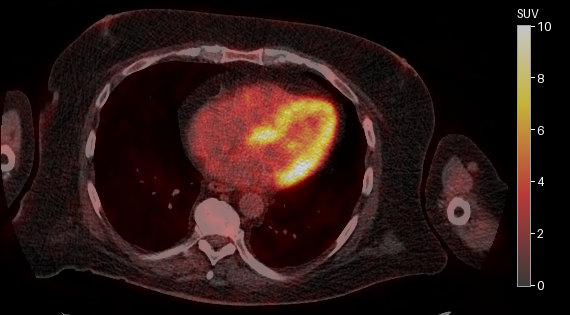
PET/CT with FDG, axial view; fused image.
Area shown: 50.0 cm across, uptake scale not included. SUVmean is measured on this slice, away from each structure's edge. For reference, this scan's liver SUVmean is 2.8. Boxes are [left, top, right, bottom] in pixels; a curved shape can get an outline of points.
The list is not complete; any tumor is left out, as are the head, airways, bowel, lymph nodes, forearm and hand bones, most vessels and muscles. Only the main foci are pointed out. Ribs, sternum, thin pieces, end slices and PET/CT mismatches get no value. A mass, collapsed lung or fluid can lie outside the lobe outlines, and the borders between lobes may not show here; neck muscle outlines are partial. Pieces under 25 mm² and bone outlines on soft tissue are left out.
Chest.
Anatomy and uptake:
- Left lower lobe: [251, 180, 360, 267]; SUVmean 0.7, well below the liver
- Right lower lobe: [95, 142, 199, 250]; SUVmean 0.7, well below the liver
- Right middle lobe: [97, 63, 223, 154]; SUVmean 0.4, well below the liver
- Left upper lobe: outline 309,74 330,83 353,105 365,137 360,184 339,179 317,181 332,170 335,155 345,144 349,117 340,95; SUVmean 0.2, well below the liver
- Myocardium: outline 303,99 323,100 333,106 337,115 336,134 325,158 311,173 290,184 272,184 269,177 294,171 314,156 328,133 328,111 308,105 289,114 268,133 247,139 243,139 244,134 284,106; SUVmean 6.9, well above the liver
- Left atrium: [208, 149, 267, 184]; SUVmean 2.4, similar to the liver
- Right atrium: [188, 100, 237, 158]; SUVmean 2.5, similar to the liver
- Left ventricle: [243, 106, 328, 178]; SUVmean 4.8, above the liver
- Right ventricle: [223, 83, 302, 133]; SUVmean 3.0, similar to the liver
- Aorta: [240, 192, 263, 218]; SUVmean 1.8, below the liver
- Left deep back muscles: [217, 259, 259, 285]; SUVmean 0.6
- Right deep back muscles: [164, 252, 207, 275]; SUVmean 1.0
- Left humerus: [447, 197, 469, 224]; SUVmean 0.8
- Right humerus: [0, 145, 14, 171]; SUVmean 1.0
- Sternum: [220, 47, 263, 63]
- Vertebrae (parts of three levels): [195, 199, 239, 238] and [198, 243, 234, 264] and [223, 245, 234, 248] and [208, 271, 211, 278]; SUVmean 1.3
- Right ribs: [123, 57, 159, 74] and [95, 85, 108, 108] and [86, 132, 94, 158] and [89, 183, 100, 218] and outline 195,228 199,231 199,238 185,252 166,257 164,255 157,258 147,258 184,244 193,236
- Left ribs: [328, 72, 357, 102] and [365, 120, 374, 147] and [361, 168, 371, 194] and [324, 215, 356, 259] and outline 241,233 247,251 279,278 260,273 242,258 235,245 235,240